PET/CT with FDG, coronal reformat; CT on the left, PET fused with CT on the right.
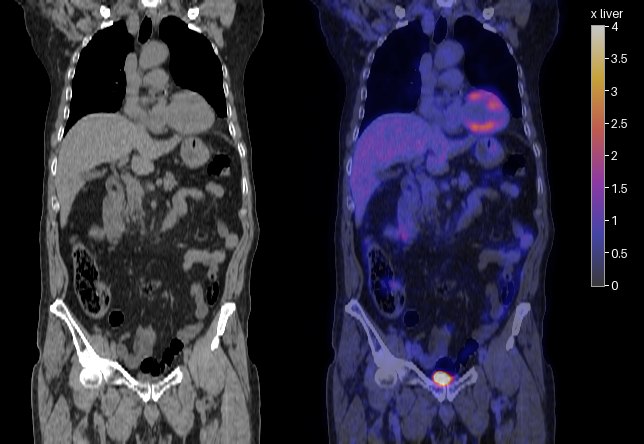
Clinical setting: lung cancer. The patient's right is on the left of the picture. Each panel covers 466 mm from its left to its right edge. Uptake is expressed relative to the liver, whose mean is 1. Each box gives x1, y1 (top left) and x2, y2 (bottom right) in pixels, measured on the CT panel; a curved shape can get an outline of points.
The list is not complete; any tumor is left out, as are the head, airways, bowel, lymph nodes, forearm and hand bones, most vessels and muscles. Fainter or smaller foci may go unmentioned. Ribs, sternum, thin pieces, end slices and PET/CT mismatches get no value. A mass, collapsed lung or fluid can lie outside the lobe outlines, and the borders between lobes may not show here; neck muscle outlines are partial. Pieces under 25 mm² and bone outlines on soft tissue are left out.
The plane lies in the middle of the trunk.
Outlined structures:
- Urinary bladder: x1=137 y1=375 x2=151 y2=384; peak over 4 x liver, where the scale ends
- Gallbladder: x1=81 y1=172 x2=103 y2=180
- Right kidney: x1=88 y1=225 x2=105 y2=240
- Liver: outline 90,113 116,113 117,116 124,116 128,122 133,122 140,131 145,131 152,141 171,141 172,138 180,138 180,140 173,149 169,149 168,152 162,152 157,158 151,159 153,168 148,174 136,174 131,168 132,156 139,152 138,149 132,149 127,158 125,155 124,158 115,158 114,162 100,162 99,165 90,168 89,171 82,171 80,177 83,178 85,183 77,191 66,216 66,224 61,227 61,206 57,196 55,178 62,141 72,125 75,122 79,122 84,116 89,116; here 1.0 times the whole liver's mean
- Right lower lobe: outline 81,103 91,103 92,106 107,106 108,109 114,109 114,112 86,112 85,115 81,115 65,130 70,106 80,106
- Right middle lobe: x1=70 y1=78 x2=124 y2=112; mean uptake 0.2 times the liver's
- Left upper lobe: x1=159 y1=16 x2=226 y2=115; mean uptake 0.2 times the liver's
- Right upper lobe: x1=73 y1=22 x2=132 y2=83; mean uptake 0.2 times the liver's
- Pancreas: x1=121 y1=184 x2=143 y2=230 and x1=163 y1=172 x2=177 y2=190; mean uptake 0.6 times the liver's
- Stomach: x1=180 y1=138 x2=209 y2=168; mean uptake 0.6 times the liver's
- Myocardium: outline 180,91 193,91 194,94 200,94 209,103 215,116 215,121 209,130 202,130 201,133 177,133 176,130 168,130 165,127 162,119 170,122 171,125 177,125 178,128 201,128 202,125 206,125 209,121 208,113 202,103 197,102 192,96 183,96 182,99 176,99 175,102 172,102 173,94 179,94; peak uptake 2.3 times the liver's mean
- Right atrium: x1=125 y1=97 x2=160 y2=130; mean uptake 0.7 times the liver's
- Left ventricle: x1=161 y1=97 x2=208 y2=127; mean uptake 1.0 times the liver's
- Aorta: x1=140 y1=44 x2=168 y2=68; mean uptake 0.7 times the liver's
- Left external iliac artery: x1=184 y1=347 x2=190 y2=355
- Right external iliac artery: x1=111 y1=341 x2=115 y2=349
- Left external iliac or femoral vein: x1=183 y1=353 x2=188 y2=362
- Right external iliac or femoral vein: x1=111 y1=350 x2=116 y2=359
- Inferior vena cava: x1=137 y1=125 x2=143 y2=130
- Portal and splenic vein: x1=122 y1=175 x2=143 y2=193 and x1=116 y1=156 x2=127 y2=168 and x1=157 y1=178 x2=161 y2=187
- Pulmonary artery: x1=143 y1=69 x2=166 y2=87; mean uptake 0.7 times the liver's
- Right gluteus medius: x1=43 y1=328 x2=61 y2=368; mean uptake 0.4 times the liver's
- Left gluteus minimus: x1=225 y1=319 x2=233 y2=343
- Right gluteus minimus: x1=58 y1=319 x2=72 y2=371; mean uptake 0.3 times the liver's
- Left iliopsoas: x1=190 y1=313 x2=223 y2=396; mean uptake 0.3 times the liver's
- Right iliopsoas: outline 78,325 81,328 85,328 89,335 97,335 98,338 104,338 109,350 107,359 101,359 101,356 97,355 84,335 81,334 and x1=76 y1=391 x2=95 y2=412; mean uptake 0.4 times the liver's
- Left pubic bone: x1=152 y1=369 x2=182 y2=399; mean uptake 0.5 times the liver's
- Left ilium: outline 225,303 234,303 234,309 233,312 231,313 231,315 229,315 228,318 226,319 225,327 223,328 222,334 218,334 217,335 217,346 214,346 213,349 212,349 213,341 215,340 215,338 217,337 218,334 218,325 221,315 222,306 224,306; mean uptake 0.4 times the liver's
- Right ilium, acetabulum and pubic bone: outline 56,300 61,300 64,303 70,318 79,328 80,334 83,335 88,346 91,347 96,356 99,356 100,360 110,360 111,363 116,363 134,381 139,381 140,385 149,385 149,399 142,399 137,391 132,390 127,384 117,384 116,380 105,380 96,368 82,365 69,325 64,318 60,318 55,312 51,312 50,306; mean uptake 0.5 times the liver's
- Left clavicle: x1=188 y1=9 x2=198 y2=18
- Right clavicle: x1=100 y1=6 x2=109 y2=18
- Right femur: x1=80 y1=366 x2=102 y2=387; mean uptake 0.3 times the liver's
- Vertebrae (parts of two levels): x1=152 y1=0 x2=157 y2=2 and x1=142 y1=0 x2=155 y2=5
- Right ribs: x1=101 y1=22 x2=111 y2=27 and x1=83 y1=38 x2=90 y2=46 and x1=73 y1=53 x2=78 y2=62 and x1=68 y1=69 x2=74 y2=77 and x1=66 y1=88 x2=71 y2=99 and x1=64 y1=106 x2=68 y2=118 and x1=58 y1=128 x2=63 y2=140 and x1=51 y1=159 x2=55 y2=174 and x1=52 y1=197 x2=58 y2=208
- Left ribs: x1=188 y1=25 x2=199 y2=30 and x1=213 y1=44 x2=217 y2=52 and x1=222 y1=66 x2=226 y2=74 and x1=223 y1=84 x2=228 y2=96 and x1=226 y1=106 x2=231 y2=115 and x1=229 y1=125 x2=234 y2=137 and x1=238 y1=144 x2=244 y2=155 and x1=243 y1=178 x2=247 y2=193